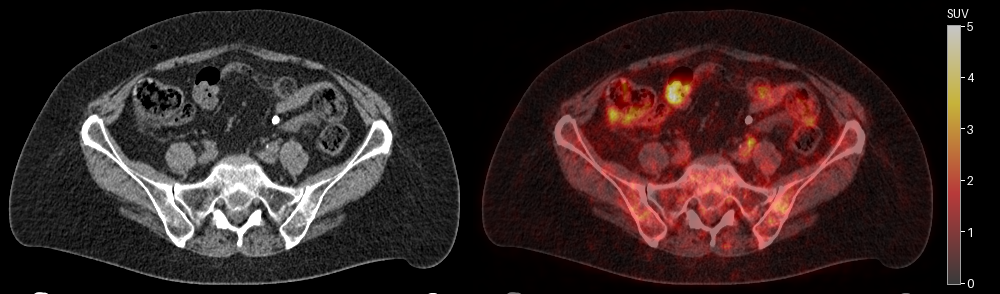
18F-FDG PET/CT, transverse slice; CT on the left, PET fused with CT on the right.
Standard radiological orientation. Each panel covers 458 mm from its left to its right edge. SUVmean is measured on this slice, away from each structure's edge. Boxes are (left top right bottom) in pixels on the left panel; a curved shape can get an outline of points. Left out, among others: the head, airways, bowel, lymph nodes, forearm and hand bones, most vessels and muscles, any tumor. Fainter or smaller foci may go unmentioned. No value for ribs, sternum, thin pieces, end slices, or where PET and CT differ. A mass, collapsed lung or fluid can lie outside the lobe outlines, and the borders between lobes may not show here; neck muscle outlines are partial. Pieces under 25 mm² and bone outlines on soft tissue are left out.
The slice passes through the pelvis.
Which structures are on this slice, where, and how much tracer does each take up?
[{"structure": "left iliac artery", "location": "(266 142 279 152)"}, {"structure": "right iliac artery", "location": "(204 141 216 151)"}, {"structure": "left iliac vein", "location": "(258 150 276 163)"}, {"structure": "right iliac vein", "location": "(198 152 211 164)"}, {"structure": "left deep back muscles", "location": "(246 227 277 255)", "uptake": "SUVmean about 1.0"}, {"structure": "right deep back muscles", "location": "(194 228 233 255)", "uptake": "SUVmean about 0.9"}, {"structure": "left gluteus maximus", "location": "(312 216 343 234)"}, {"structure": "right gluteus maximus", "location": "(118 207 159 232)", "uptake": "SUVmean about 0.5"}, {"structure": "left gluteus medius", "location": "(321 155 385 214)", "uptake": "SUVmean about 0.8"}, {"structure": "right gluteus medius", "location": "outline 86,147 99,153 131,179 145,193 153,211 101,187 84,161", "uptake": "SUVmean about 0.8"}, {"structure": "left psoas", "location": "(278 141 306 172)", "uptake": "SUVmean about 1.2"}, {"structure": "left iliacus", "location": "(307 162 345 181)"}, {"structure": "right psoas", "location": "(166 144 194 169)", "uptake": "SUVmean about 0.9"}, {"structure": "right iliacus", "location": "outline 124,158 151,165 168,176 168,180 149,177 130,166"}, {"structure": "left ilium", "location": "outline 374,119 382,119 390,130 388,152 366,158 338,178 323,193 305,234 287,249 280,227 300,203 307,185 337,175 363,146", "uptake": "SUVmean about 1.6"}, {"structure": "right ilium", "location": "outline 90,115 102,119 109,141 130,167 152,181 171,184 174,204 193,225 193,234 182,248 167,235 146,190 116,161 84,143 81,128", "uptake": "SUVmean about 1.4"}, {"structure": "sacrum", "location": "(175 162 302 223) and outline 217,210 235,228 245,225 252,213 257,210 262,221 246,228 238,246 236,231 214,224 212,219", "uptake": "SUVmean about 1.5"}]
There is increased uptake outside the named organs at (196 86 205 101) (peak over SUV 5, where the scale ends).